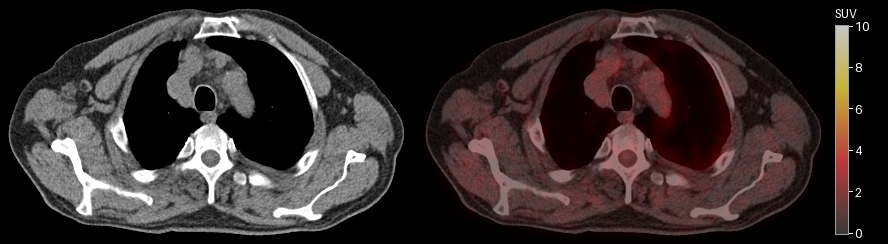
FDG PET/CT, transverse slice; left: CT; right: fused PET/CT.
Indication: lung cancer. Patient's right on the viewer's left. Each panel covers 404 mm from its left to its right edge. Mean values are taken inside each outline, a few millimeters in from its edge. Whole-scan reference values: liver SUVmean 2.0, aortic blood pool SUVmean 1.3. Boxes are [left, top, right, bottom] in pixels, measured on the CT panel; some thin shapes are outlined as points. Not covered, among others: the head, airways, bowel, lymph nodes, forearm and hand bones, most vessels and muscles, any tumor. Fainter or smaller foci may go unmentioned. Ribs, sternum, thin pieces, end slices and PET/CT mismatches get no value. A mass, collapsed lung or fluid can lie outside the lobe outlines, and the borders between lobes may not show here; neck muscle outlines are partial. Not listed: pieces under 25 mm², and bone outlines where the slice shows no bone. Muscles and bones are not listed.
Thoracic level.
[{"structure": "left upper lobe", "location": "[210, 37, 312, 169]", "uptake": "SUVmean about 0.6, well below the liver"}, {"structure": "right upper lobe", "location": "[125, 43, 199, 169]", "uptake": "SUVmean about 0.4, well below the liver"}, {"structure": "aorta", "location": "[237, 88, 247, 106] and [228, 76, 236, 89]"}]